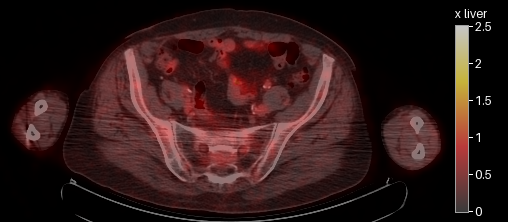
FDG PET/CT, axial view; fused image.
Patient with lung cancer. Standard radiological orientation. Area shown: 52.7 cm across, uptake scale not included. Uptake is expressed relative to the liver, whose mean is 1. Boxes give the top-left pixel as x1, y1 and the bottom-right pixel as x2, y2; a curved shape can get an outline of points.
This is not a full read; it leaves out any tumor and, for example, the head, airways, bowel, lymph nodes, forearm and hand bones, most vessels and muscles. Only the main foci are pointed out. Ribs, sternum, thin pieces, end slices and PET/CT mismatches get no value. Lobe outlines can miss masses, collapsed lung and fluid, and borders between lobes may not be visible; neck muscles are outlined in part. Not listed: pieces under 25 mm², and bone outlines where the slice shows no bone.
The slice passes through the pelvis.
Anatomy and uptake:
- Left iliac artery: x1=263 y1=82 x2=270 y2=89
- Right iliac artery: x1=183 y1=87 x2=190 y2=96
- Left iliac vein: x1=255 y1=105 x2=266 y2=115
- Right iliac vein: x1=183 y1=98 x2=190 y2=109
- Left deep back muscles: x1=231 y1=181 x2=248 y2=191
- Right deep back muscles: x1=192 y1=179 x2=215 y2=191
- Left gluteus maximus: x1=260 y1=148 x2=340 y2=196; mean uptake 0.2 times the liver's
- Right gluteus maximus: outline 102,142 119,143 145,156 177,182 182,191 162,190 107,159 99,149; mean uptake 0.2 times the liver's
- Left gluteus medius: outline 342,82 349,85 352,93 352,104 344,133 335,140 283,160 281,157 287,145 329,112 337,99; mean uptake 0.3 times the liver's
- Right gluteus medius: outline 107,72 112,75 114,96 121,112 154,139 159,149 158,154 151,154 128,141 107,137 99,131 96,125 98,88 101,77; mean uptake 0.3 times the liver's
- Left gluteus minimus: outline 335,78 335,94 329,107 319,118 313,120
- Right gluteus minimus: outline 118,64 123,66 127,92 140,120 129,114 119,99 115,74; mean uptake 0.3 times the liver's
- Left iliopsoas: outline 318,67 322,73 316,93 301,115 289,121 280,121 277,118 278,111 264,108 263,95 274,87 281,87 287,92 287,105 291,106 309,89; mean uptake 0.2 times the liver's
- Right iliopsoas: x1=140 y1=71 x2=185 y2=118; mean uptake 0.3 times the liver's
- Left ilium: outline 323,55 332,58 333,62 327,91 320,107 291,134 273,168 258,181 258,166 274,137 277,125 297,120 312,104 323,74; mean uptake 0.4 times the liver's
- Right ilium: outline 128,49 132,49 145,106 157,118 171,122 172,139 183,167 183,180 168,168 155,133 132,102 124,56; mean uptake 0.5 times the liver's
- Sacrum: x1=173 y1=123 x2=275 y2=184; mean uptake 0.4 times the liver's